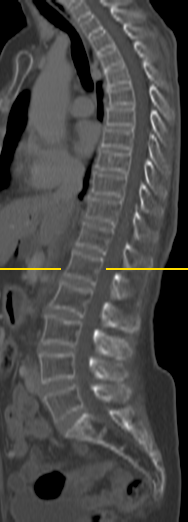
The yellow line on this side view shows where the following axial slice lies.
The line runs through the body of L1.
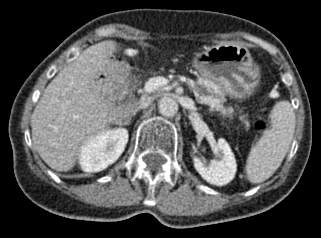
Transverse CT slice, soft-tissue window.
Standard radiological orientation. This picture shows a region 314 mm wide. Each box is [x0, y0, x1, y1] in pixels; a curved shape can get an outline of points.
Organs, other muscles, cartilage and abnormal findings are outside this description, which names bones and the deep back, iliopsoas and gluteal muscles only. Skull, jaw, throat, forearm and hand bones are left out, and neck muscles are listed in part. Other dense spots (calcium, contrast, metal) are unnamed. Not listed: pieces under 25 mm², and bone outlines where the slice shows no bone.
Part of T12: [139, 170, 166, 205]. L1 vertebra at [127, 118, 180, 185]. Left 9th rib at [292, 100, 297, 108]. Left 10th rib at [290, 141, 297, 157]. The left 11th rib is at [246, 187, 258, 196]. Left 12th rib at [199, 186, 215, 194]. The right 8th rib is at [47, 67, 54, 77]. Right 9th rib: [33, 90, 38, 100]. The right 10th rib is at [25, 132, 31, 145]. Right 11th rib at [48, 172, 60, 182]. The right 12th rib is at [99, 177, 111, 182]. Left deep back muscles: [159, 184, 220, 214]. Right deep back muscles at [78, 180, 141, 203].